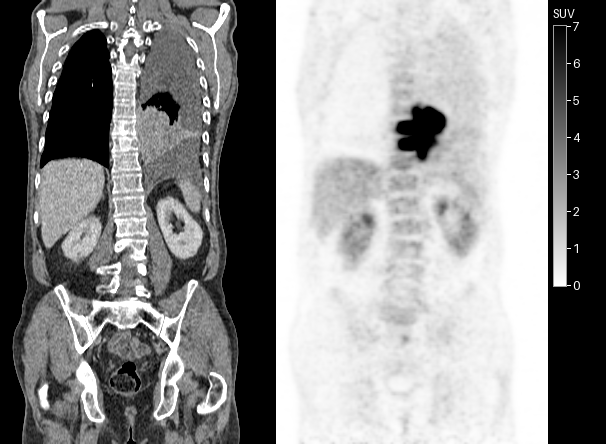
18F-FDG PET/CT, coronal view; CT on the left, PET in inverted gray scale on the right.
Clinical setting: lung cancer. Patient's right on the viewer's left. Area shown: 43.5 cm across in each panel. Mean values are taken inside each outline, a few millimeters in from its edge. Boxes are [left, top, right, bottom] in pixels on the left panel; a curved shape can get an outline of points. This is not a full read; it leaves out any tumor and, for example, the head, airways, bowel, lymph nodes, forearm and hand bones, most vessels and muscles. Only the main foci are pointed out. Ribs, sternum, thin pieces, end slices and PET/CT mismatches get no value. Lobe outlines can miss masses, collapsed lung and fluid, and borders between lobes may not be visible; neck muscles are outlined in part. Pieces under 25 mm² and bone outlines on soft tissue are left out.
The plane lies in the back part of the trunk.
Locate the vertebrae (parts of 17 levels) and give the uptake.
At [130, 6, 133, 12] and [128, 17, 133, 25] and [143, 21, 149, 31] and [110, 22, 116, 31] and [123, 28, 138, 38] and [115, 37, 126, 48] and [134, 39, 142, 46] and [117, 49, 138, 70] and [114, 69, 135, 85] and [114, 86, 135, 102] and [113, 103, 135, 117] and [112, 120, 135, 134] and [111, 137, 137, 151] and [111, 152, 140, 171] and [112, 174, 142, 192] and [113, 195, 145, 216] and [115, 217, 147, 235] and [115, 238, 146, 259] and [97, 262, 119, 273] and [138, 264, 145, 274] and [96, 275, 118, 291] and [136, 287, 149, 297]; mean SUV 2.1.
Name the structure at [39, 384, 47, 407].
Right femur.
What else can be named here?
Left iliopsoas muscle: [164, 292, 182, 314]; mean SUV 0.5
Left femur: [197, 373, 225, 413]; mean SUV 0.2
Right iliac bone: outline 57,285 61,285 65,290 71,310 85,318 86,327 91,335 91,344 81,353 78,353 75,347 71,324 54,291 54,287; mean SUV 1.0
Right kidney: [61, 215, 100, 261]; mean SUV 2.7, above the liver
Left ribs: [151, 22, 159, 29] and [188, 37, 196, 51] and [145, 37, 149, 44] and [139, 54, 143, 61] and [197, 58, 203, 70] and [200, 77, 206, 89] and [204, 97, 208, 106] and [204, 112, 209, 125] and [202, 131, 207, 143] and [204, 152, 207, 166] and [204, 176, 208, 190] and [205, 210, 208, 220]
Sacrum: [86, 300, 163, 338]; mean SUV 1.2
Left kidney: [156, 197, 201, 258]; mean SUV 2.3, above the liver
Left gluteus minimus: [185, 358, 199, 366]
Right paraspinal muscles: [108, 0, 127, 33]; mean SUV 0.7
Right psoas muscle: [90, 215, 112, 267]; mean SUV 0.5
Left paraspinal muscles: [134, 0, 154, 29]; mean SUV 0.8
Left psoas muscle: [147, 210, 170, 288]; mean SUV 0.6
Right scapula: outline 40,9 44,11 43,25 48,34 57,32 62,28 64,28 64,31 50,38 47,43 41,62 40,102 38,104 40,62 46,46 46,37 37,18 37,13
Right gluteus maximus: [45, 423, 69, 443] and [24, 350, 36, 387]; mean SUV 0.3
Left gluteus medius: [185, 287, 227, 370]; mean SUV 0.4
Upper lobe of the left lung: outline 166,92 174,101 174,104 175,105 176,103 178,107 171,125 169,123 170,120 168,115 172,111 171,103 165,96 162,95
Lower lobe of the right lung: [40, 69, 111, 166]; mean SUV 0.4, well below the liver
Right gluteus medius: [26, 290, 67, 370]; mean SUV 0.3
Left pelvic bone: outline 190,279 196,281 196,286 182,313 178,344 175,350 182,362 182,374 175,382 177,392 170,415 162,419 155,419 153,412 161,400 162,371 167,356 171,351 171,347 160,336 160,332 164,318 176,317 180,312 185,302 185,294; mean SUV 0.9
Left gluteus maximus: [197, 425, 213, 443]
Right ribs: outline 94,22 105,22 107,25 105,27 92,27 91,29 86,29 85,31 81,31 80,33 73,35 75,30 80,26 84,26 85,24 93,24 and [108, 36, 113, 42] and [59, 45, 68, 55] and [111, 51, 116, 57] and [52, 62, 60, 72] and [111, 64, 115, 72] and [48, 77, 56, 87] and [45, 92, 51, 102] and [43, 111, 48, 123] and [39, 137, 44, 149] and [35, 172, 39, 186] and [34, 212, 37, 222]
Right iliacus muscle: [75, 300, 82, 308]
Upper lobe of the right lung: [61, 30, 110, 76]; mean SUV 0.4, well below the liver
Left scapula: outline 221,4 227,4 228,12 217,31 214,32 213,37 215,45 215,68 218,77 218,106 217,108 215,108 218,82 214,68 214,47 212,39 208,32 204,29 201,29 200,27 197,27 194,24 196,22 200,26 212,26 218,18; mean SUV 0.6
Lower lobe of the left lung: [142, 94, 171, 113]
Spleen: [177, 180, 199, 211]; mean SUV 1.8, similar to the liver
Right pelvic bone: [76, 362, 104, 422]; mean SUV 0.8
Liver: [40, 159, 104, 246]; mean SUV 1.8
On PET there is increased uptake at [164, 204, 168, 209], in or next to the left kidney (SUV up to 4.5 here). Increased uptake in or close to the right kidney lies at [87, 215, 94, 224]; SUV up to 4.8 here.
Increased uptake in the chest, left of the midline, next to the lower lobe of the left lung and the spine covers [119, 101, 171, 160] (peak above the display maximum of SUV 7).